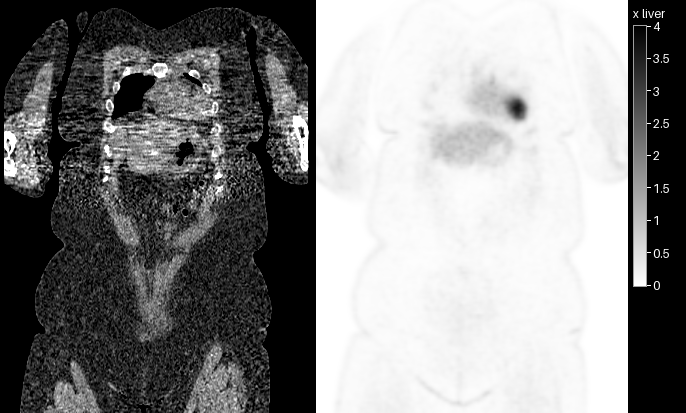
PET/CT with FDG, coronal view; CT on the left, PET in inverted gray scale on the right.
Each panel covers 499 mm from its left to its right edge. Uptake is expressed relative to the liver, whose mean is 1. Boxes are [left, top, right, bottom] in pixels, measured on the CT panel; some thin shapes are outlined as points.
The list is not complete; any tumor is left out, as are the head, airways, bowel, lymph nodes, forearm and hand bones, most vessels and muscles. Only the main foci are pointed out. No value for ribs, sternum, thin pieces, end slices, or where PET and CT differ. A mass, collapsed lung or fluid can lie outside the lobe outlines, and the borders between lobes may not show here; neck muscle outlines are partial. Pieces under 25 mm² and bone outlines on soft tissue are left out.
The plane lies in the front part of the trunk.
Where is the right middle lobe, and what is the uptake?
At [112, 78, 153, 119]; mean uptake 0.2 times the liver's.
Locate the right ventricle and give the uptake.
At [151, 82, 196, 119]; mean uptake 1.0 times the liver's.
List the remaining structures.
Right upper lobe: [126, 75, 142, 78]
Sternum: [152, 63, 167, 77]
Myocardium: [195, 98, 207, 116]; peak uptake 3.6 times the liver's mean
Left ribs: [190, 70, 198, 75] and [202, 83, 209, 91] and [211, 103, 217, 112] and [210, 126, 218, 132] and [212, 146, 220, 156]
Liver: [112, 120, 192, 173]; here 0.8 times the whole liver's mean
Stomach: [154, 135, 201, 181]; mean uptake 0.4 times the liver's
Left humerus: [292, 114, 307, 170]; mean uptake 0.2 times the liver's
Right ribs: [124, 67, 129, 74] and [113, 82, 119, 90] and [106, 101, 114, 110] and [104, 123, 114, 131] and [105, 146, 109, 154]
Left upper lobe: [184, 73, 201, 85]
Right humerus: [4, 130, 15, 170]; mean uptake 0.2 times the liver's